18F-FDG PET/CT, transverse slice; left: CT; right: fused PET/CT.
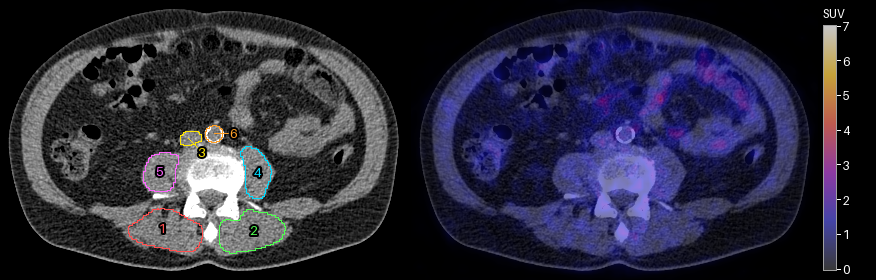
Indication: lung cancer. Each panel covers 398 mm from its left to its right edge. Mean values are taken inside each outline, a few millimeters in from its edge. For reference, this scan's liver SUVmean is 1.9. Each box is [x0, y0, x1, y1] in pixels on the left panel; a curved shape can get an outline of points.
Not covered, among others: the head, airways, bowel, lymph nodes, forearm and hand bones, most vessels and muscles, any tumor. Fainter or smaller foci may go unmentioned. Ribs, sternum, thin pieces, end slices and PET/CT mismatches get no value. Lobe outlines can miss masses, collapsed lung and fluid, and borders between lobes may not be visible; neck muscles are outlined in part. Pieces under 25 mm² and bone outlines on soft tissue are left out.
Abdominal level.
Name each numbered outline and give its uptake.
1: right deep back muscles, SUVmean about 0.8
2: left deep back muscles, SUVmean about 0.9
3: inferior vena cava, SUVmean about 1.5, below the liver
4: left psoas, SUVmean about 1.1
5: right psoas, SUVmean about 1.1
6: aorta, SUVmean about 1.5, below the liver
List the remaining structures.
Vertebrae (parts of two levels): [183, 154, 244, 219] and [154, 194, 168, 198] and [248, 202, 261, 210] and [217, 205, 231, 216] and [191, 206, 205, 216] and [205, 225, 216, 238]; SUVmean about 1.4